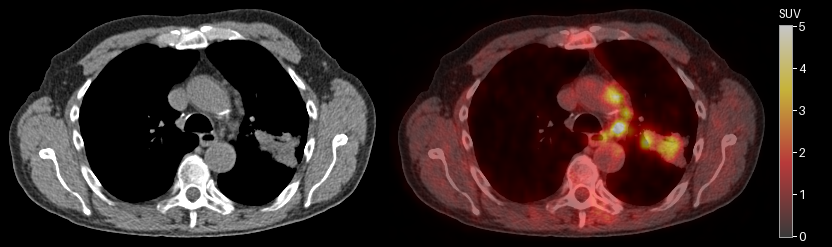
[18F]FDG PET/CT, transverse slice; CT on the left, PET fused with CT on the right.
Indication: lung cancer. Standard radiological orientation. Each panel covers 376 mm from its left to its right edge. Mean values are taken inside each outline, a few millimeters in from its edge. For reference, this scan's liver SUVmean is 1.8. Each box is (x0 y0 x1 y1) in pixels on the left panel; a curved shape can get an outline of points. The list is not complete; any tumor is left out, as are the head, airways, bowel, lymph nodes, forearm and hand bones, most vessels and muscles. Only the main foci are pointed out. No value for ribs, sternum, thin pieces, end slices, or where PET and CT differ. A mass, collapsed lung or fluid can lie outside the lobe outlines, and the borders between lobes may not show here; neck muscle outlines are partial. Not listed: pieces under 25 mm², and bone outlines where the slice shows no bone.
The slice passes through the chest.
[{"structure": "lower lobe of the left lung", "location": "(218 165 292 204)", "uptake": "mean SUV 0.5, well below the liver"}, {"structure": "lower lobe of the right lung", "location": "outline 178,162 169,187 154,198 125,201 111,193 152,179", "uptake": "mean SUV 0.5, well below the liver"}, {"structure": "upper lobe of the left lung", "location": "(207 42 307 161) and (236 135 293 175)", "uptake": "mean SUV 0.4, well below the liver"}, {"structure": "upper lobe of the right lung", "location": "(79 45 197 192)", "uptake": "mean SUV 0.4, well below the liver"}, {"structure": "aorta", "location": "(187 77 229 113) and (204 142 237 173)", "uptake": "mean SUV 1.4 away from the focus, below the liver"}, {"structure": "left paraspinal muscles", "location": "(198 209 229 225)", "uptake": "mean SUV 1.7"}, {"structure": "right paraspinal muscles", "location": "(150 208 186 224)", "uptake": "mean SUV 1.0"}, {"structure": "left scapula", "location": "outline 338,134 345,135 347,140 336,148 335,160 329,173 313,190 307,205 310,190 321,180 333,160 332,143"}, {"structure": "right scapula", "location": "outline 46,148 53,151 61,178 70,190 81,198 89,211 88,213 84,211 81,201 63,186 58,178 53,161 40,156 39,152"}, {"structure": "sternum", "location": "(173 27 207 49)"}, {"structure": "vertebrae (parts of two levels)", "location": "outline 192,156 198,157 207,170 205,193 227,208 227,213 207,206 189,209 178,204 164,212 157,209 160,202 180,192 177,173 180,164 and (191 211 196 226)", "uptake": "mean SUV 1.6"}, {"structure": "right ribs", "location": "(78 80 90 98) and (70 106 78 121) and (73 131 83 150) and (82 168 112 204) and (172 183 177 193)"}, {"structure": "left ribs", "location": "(230 31 244 39) and (288 69 304 88) and (307 102 315 118) and (304 139 314 161) and (208 180 234 210) and outline 292,183 297,183 297,187 286,202 274,210 262,210 274,205 279,194"}]
There is a focus of increased uptake in the chest, left of the midline, next to the upper lobe of the left lung and the aorta (peak above the display maximum of SUV 5), at (210 107 242 139). Focal uptake at the edge of the aorta, at (223 90 234 99): SUV up to 4.7 here. A focus of increased uptake lies in the chest, left of the midline, next to the upper lobe of the left lung, at (251 132 264 148); SUV up to 4.6 here. Focal uptake in the chest, left of the midline, next to the upper lobe of the left lung, at (269 137 289 157): SUV up to 3.8 here.